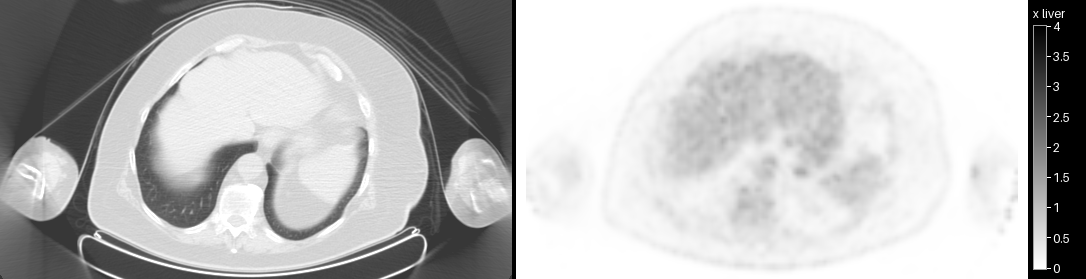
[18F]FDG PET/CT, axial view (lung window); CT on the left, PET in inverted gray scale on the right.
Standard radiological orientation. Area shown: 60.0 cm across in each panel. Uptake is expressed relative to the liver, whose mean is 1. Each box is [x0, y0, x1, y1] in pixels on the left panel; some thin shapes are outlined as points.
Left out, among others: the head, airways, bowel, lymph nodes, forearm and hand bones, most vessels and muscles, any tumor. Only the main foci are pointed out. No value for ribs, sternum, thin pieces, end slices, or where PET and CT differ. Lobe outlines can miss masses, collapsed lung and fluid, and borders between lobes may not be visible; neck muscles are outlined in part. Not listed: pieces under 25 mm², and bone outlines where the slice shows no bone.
Level of the lung bases and upper abdomen.
Liver [160, 51, 325, 170]: mean uptake on this slice 0.9 times the whole liver's mean. Left lower lobe at outline 361,128 368,134 368,157 360,186 343,208 340,218 302,239 289,239 274,232 264,211 264,193 269,179 266,165 273,159 274,153 278,151 279,161 275,170 277,177 272,199 275,215 288,228 309,228 329,214 355,178 360,160 358,142 362,136. Right lower lobe, outline 177,82 176,91 159,111 155,125 159,166 171,179 197,183 201,180 212,153 220,147 242,142 258,144 255,151 246,152 233,162 220,183 213,209 205,219 191,227 170,224 143,201 134,154 148,112, mean uptake 0.3 times the liver's. The spleen is at [298, 144, 355, 201], mean uptake 0.7 times the liver's. Stomach at [292, 126, 315, 151]. Aorta, [238, 153, 263, 178], mean uptake 0.8 times the liver's. The inferior vena cava is at [233, 129, 250, 138]. The left deep back muscles are at [238, 235, 278, 252], mean uptake 0.3 times the liver's. Right deep back muscles [192, 230, 230, 246]: mean uptake 0.4 times the liver's. Vertebra, [215, 186, 256, 237], mean uptake 0.8 times the liver's. Right ribs: [169, 68, 185, 85] and [141, 109, 147, 123] and [129, 150, 134, 172] and [143, 205, 162, 225] and [186, 217, 213, 233]. Left ribs at [360, 100, 369, 117] and [369, 139, 373, 155] and [359, 174, 368, 194] and [319, 219, 343, 236] and [265, 229, 281, 241].